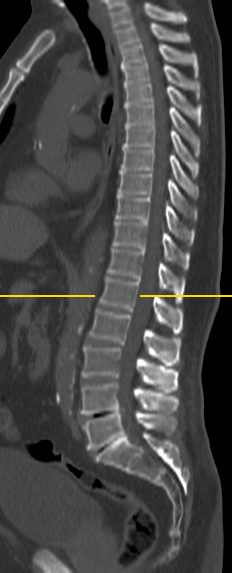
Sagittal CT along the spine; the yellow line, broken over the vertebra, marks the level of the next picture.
The line crosses the L1 vertebral body.
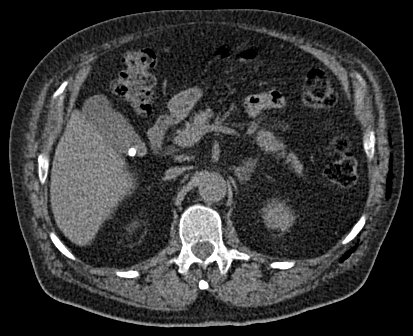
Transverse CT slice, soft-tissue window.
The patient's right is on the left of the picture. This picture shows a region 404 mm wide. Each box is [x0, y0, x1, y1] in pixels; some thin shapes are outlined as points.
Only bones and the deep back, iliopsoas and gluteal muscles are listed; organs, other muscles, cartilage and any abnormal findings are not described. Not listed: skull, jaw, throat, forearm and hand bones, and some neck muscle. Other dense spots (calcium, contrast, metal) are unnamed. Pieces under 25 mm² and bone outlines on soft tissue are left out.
Part of T12: [199, 281, 206, 288]. L1 vertebra at [178, 204, 231, 272]. Left 10th rib at [364, 137, 374, 155]. The left 11th rib is at [344, 215, 364, 241]. Left 12th rib at [272, 263, 294, 268]. The right 10th rib is at [39, 156, 47, 181]. Right 11th rib at [50, 232, 74, 258]. Right 12th rib: [116, 270, 137, 277]. Left deep back muscles at [212, 263, 295, 303]. The right deep back muscles are at [111, 270, 197, 306]. Right psoas at [170, 239, 175, 246].